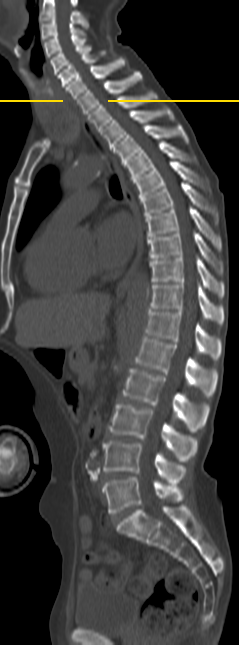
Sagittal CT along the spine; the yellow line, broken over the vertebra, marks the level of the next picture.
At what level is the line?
The slice is at T1.
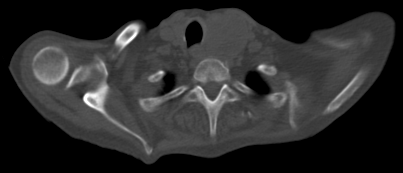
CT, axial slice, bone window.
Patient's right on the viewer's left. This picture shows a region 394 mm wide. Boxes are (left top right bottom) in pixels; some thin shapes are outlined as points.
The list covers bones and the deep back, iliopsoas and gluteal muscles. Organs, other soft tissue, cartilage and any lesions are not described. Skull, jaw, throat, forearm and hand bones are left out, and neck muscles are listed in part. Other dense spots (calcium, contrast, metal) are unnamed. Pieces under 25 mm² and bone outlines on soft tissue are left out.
The T1 vertebra is at (193 59 229 81). Part of T2 at outline 196,85 210,100 218,96 224,85 241,96 241,99 225,101 220,106 215,117 214,138 210,135 207,108 200,101 181,102. The left rib 1 is at (258 65 275 75). Left rib 2: (267 93 286 107) and (229 78 249 93). The right rib 1 is at (148 71 163 81). Right rib 2 at outline 182,86 188,86 188,88 178,95 165,99 155,109 145,110 139,102 141,99 164,96. The left clavicle is at (323 39 350 48). Right clavicle: (115 23 140 51). Right humerus at (31 43 70 86). Left scapula: outline 367,67 368,72 360,84 336,108 324,113 326,106 and (288 94 300 121) and (290 123 296 128). The right scapula is at outline 94,54 101,57 106,66 104,81 109,88 108,113 139,135 148,151 136,136 83,102 85,83 64,90 74,68 87,63. The left paraspinal muscles are at (219 105 244 135). Right paraspinal muscles: (178 103 207 136).